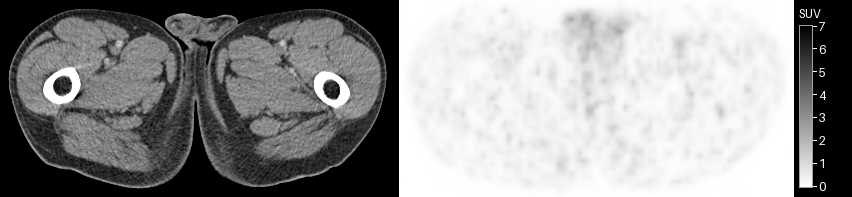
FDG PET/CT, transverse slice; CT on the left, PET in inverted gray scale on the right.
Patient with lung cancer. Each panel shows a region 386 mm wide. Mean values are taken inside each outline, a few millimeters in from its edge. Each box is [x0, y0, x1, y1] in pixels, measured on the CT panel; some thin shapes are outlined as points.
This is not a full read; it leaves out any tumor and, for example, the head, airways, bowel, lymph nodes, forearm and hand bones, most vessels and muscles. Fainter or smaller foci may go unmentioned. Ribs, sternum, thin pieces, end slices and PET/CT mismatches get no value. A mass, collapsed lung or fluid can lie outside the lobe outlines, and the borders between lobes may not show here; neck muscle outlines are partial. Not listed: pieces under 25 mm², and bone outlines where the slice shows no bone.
Upper thighs.
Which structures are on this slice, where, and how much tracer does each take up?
Outlined structures:
Left gluteus maximus: [263, 117, 333, 155]; mean SUV 0.2
Right gluteus maximus: [57, 116, 144, 165]; mean SUV 0.3
Left femur: [314, 71, 349, 107]; mean SUV 0.2
Right femur: [43, 67, 80, 104]; mean SUV 0.2